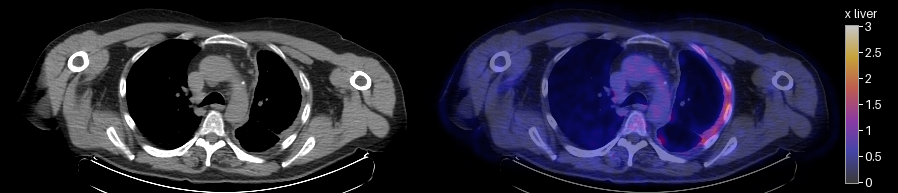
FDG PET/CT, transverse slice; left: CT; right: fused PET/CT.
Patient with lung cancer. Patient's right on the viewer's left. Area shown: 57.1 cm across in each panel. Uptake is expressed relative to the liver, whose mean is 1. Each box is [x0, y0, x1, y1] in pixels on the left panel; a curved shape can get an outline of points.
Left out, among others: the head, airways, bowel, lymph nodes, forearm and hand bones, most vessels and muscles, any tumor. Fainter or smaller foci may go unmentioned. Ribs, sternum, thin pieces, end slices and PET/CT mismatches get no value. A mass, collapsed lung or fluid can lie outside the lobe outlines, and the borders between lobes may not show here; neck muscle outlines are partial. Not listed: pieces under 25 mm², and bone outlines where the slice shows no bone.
Thoracic level.
On this slice:
Lower lobe of the left lung: [235, 119, 279, 151]; about 0.4 x liver
Lower lobe of the right lung: [147, 138, 184, 147]
Upper lobe of the left lung: [249, 51, 301, 133]; about 0.3 x liver
Upper lobe of the right lung: [126, 40, 200, 142]; about 0.3 x liver
Aorta: [201, 56, 233, 82] and [225, 84, 247, 123]; about 0.7 x liver
Left paraspinal muscles: [213, 149, 238, 166]; about 0.4 x liver
Right paraspinal muscles: [184, 147, 205, 166]; about 0.6 x liver
Left humerus: [351, 71, 370, 89]; about 0.3 x liver
Right humerus: [68, 52, 88, 71]; about 0.4 x liver
Left scapula: outline 312,137 314,139 313,146 298,160 296,169 283,170 283,163 297,154; about 0.4 x liver
Right scapula: outline 109,127 114,129 117,136 133,156 131,161 127,154 110,139 107,132
Sternum: [205, 34, 244, 45]
Vertebrae (parts of two levels): [200, 112, 223, 135] and [198, 139, 204, 142] and outline 197,141 207,143 210,146 223,142 224,145 218,147 211,153 208,161 209,164 207,165 207,152 203,146 196,144 and [215, 141, 222, 144]; about 0.8 x liver
Right ribs: [132, 48, 147, 60] and [120, 78, 125, 96] and [125, 114, 134, 129] and outline 196,134 198,137 194,143 179,155 157,156 143,148 145,145 161,151 172,151 186,144
Left ribs: [270, 45, 284, 57] and [300, 73, 308, 89] and [302, 104, 309, 122] and [282, 134, 295, 148] and outline 226,137 244,153 264,160 262,162 252,162 240,159 226,141
There is a focus of increased uptake in the chest, left of the midline, next to a left rib and the upper lobe of the left lung (up to 1.8 x liver), at [301, 99, 308, 117]. A focus of increased uptake lies in the chest, left of the midline, next to a left rib and the lower lobe of the left lung, at [280, 138, 284, 143]; up to 1.6 x liver. Focal uptake in the chest, left of the midline, next to a left rib and the upper lobe of the left lung, at [302, 83, 307, 95]: up to 1.5 x liver. Focal uptake in the chest, left of the midline, next to the upper lobe of the left lung and a left rib, at [291, 128, 294, 132]: up to 1.5 x liver.